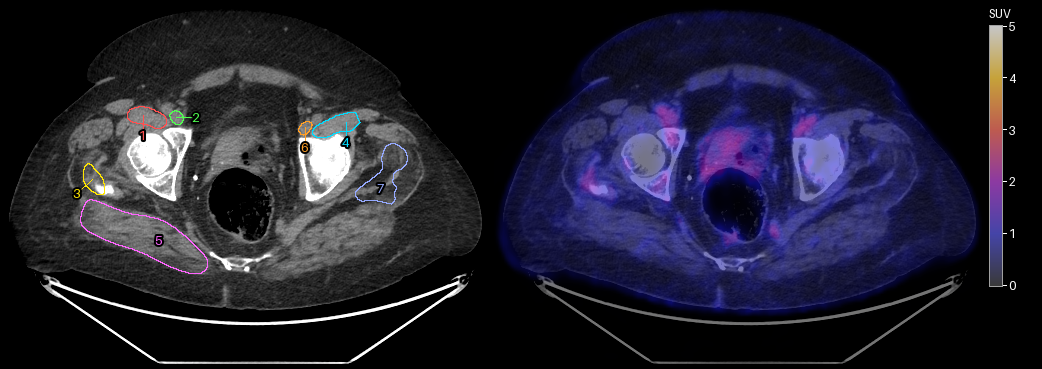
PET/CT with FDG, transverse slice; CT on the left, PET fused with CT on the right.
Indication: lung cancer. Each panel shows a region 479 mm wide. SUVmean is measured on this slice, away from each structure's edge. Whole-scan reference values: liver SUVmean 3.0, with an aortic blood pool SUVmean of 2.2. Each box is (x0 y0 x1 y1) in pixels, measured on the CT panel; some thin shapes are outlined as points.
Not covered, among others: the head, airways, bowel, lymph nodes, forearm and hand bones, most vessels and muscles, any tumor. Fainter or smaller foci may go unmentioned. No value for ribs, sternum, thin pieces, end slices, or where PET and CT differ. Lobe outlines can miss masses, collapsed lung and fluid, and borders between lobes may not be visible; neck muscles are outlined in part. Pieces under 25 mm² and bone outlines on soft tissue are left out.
Pelvis.
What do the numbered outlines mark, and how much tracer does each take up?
1: right iliopsoas muscle, mean SUV 0.8
2: right external iliac or femoral vein
3: right gluteus medius, mean SUV 1.5
4: left iliopsoas muscle, mean SUV 0.8
5: right gluteus maximus, mean SUV 0.7
6: left external iliac or femoral vein
7: left gluteus medius, mean SUV 0.6
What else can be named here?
Left external iliac or femoral artery: (312 114 322 124)
Right femoral artery: (161 104 171 114)
Left gluteus maximus: (269 202 392 276); mean SUV 0.6
Left gluteus minimus: outline 369,138 376,148 371,165 351,187 335,194; mean SUV 0.7
Right gluteus minimus: (104 170 111 177)
Left iliac bone and acetabulum: (298 134 350 200); mean SUV 0.8
Right pelvic bone around the acetabulum: (138 128 191 200); mean SUV 1.2
Coccyx or lowest sacrum: outline 210,253 224,259 255,259 266,254 269,256 249,262 248,268 245,270 242,267 228,269
Right femur: (127 133 171 176) and (95 184 113 194); mean SUV 0.4